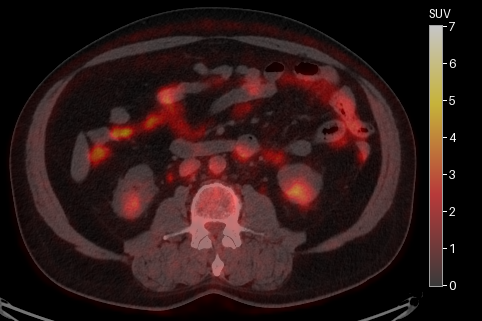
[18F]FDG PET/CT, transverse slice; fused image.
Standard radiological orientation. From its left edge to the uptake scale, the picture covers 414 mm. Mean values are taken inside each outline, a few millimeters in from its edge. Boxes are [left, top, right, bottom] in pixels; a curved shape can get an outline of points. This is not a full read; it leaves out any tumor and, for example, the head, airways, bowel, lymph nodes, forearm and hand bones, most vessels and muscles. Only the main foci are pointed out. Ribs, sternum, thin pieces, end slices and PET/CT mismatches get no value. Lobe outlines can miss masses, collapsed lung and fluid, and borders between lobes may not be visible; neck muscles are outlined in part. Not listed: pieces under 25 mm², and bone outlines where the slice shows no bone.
The slice passes through the abdomen.
Anatomy and uptake:
Left kidney: [277, 163, 322, 204]
Right kidney: [112, 165, 156, 218]
Liver: [70, 132, 89, 181]
Aorta: [209, 155, 225, 173]; mean SUV 1.8
IVC: [180, 159, 199, 174]; mean SUV 1.9
Left paraspinal muscles: [225, 240, 287, 285]; mean SUV 0.6
Right paraspinal muscles: [136, 242, 208, 286]; mean SUV 0.6
Left psoas muscle: [242, 187, 275, 229]; mean SUV 0.6
Right psoas muscle: [153, 188, 186, 233]; mean SUV 0.5
Vertebrae (parts of two levels): [164, 183, 247, 247] and [199, 237, 210, 248] and [222, 237, 234, 247] and [212, 257, 222, 274]; mean SUV 1.7